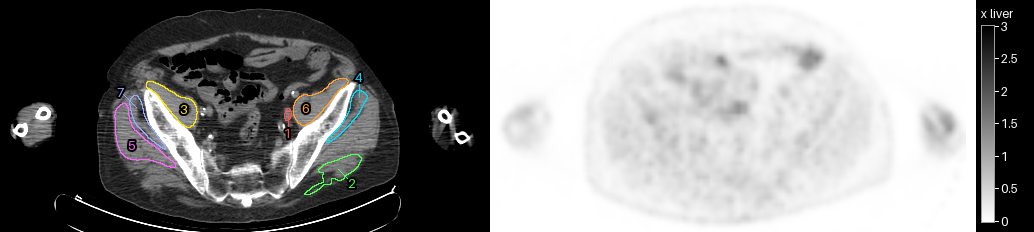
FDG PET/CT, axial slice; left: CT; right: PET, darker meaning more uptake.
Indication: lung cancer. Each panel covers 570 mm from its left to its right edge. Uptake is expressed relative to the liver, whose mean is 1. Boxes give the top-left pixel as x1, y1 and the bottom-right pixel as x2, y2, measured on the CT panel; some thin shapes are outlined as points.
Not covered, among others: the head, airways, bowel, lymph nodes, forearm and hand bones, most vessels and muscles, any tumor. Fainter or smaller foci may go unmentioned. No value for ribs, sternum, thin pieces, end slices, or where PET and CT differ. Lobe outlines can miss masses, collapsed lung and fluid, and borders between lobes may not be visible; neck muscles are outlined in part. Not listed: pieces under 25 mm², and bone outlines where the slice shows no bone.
The slice passes through the pelvis.
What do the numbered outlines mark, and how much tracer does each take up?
1: left iliac vein
2: left gluteus maximus, mean uptake 0.3 times the liver's
3: right iliopsoas, mean uptake 0.4 times the liver's
4: left gluteus minimus, mean uptake 0.3 times the liver's
5: right gluteus medius, mean uptake 0.4 times the liver's
6: left iliopsoas, mean uptake 0.3 times the liver's
7: right gluteus minimus, mean uptake 0.4 times the liver's
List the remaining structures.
Left iliac artery: x1=292 y1=91 x2=298 y2=97
Right iliac artery: x1=200 y1=108 x2=205 y2=115
Right iliac vein: x1=205 y1=107 x2=212 y2=116
Left deep back muscles: x1=260 y1=198 x2=269 y2=204
Right deep back muscles: x1=225 y1=198 x2=237 y2=204
Right gluteus maximus: outline 128,163 145,163 166,170 188,185 206,204 186,204 180,199 189,194 186,191 173,188 153,190 146,187 128,168; mean uptake 0.3 times the liver's
Left gluteus medius: x1=321 y1=98 x2=377 y2=159; mean uptake 0.4 times the liver's
Left ilium: outline 350,83 354,86 343,121 323,142 302,178 291,187 289,171 293,161 293,142 306,126 325,112 339,92; mean uptake 0.5 times the liver's
Right ilium: outline 145,90 153,91 172,117 190,133 199,151 204,179 202,189 197,190 193,186 168,147 153,130 147,115; mean uptake 0.6 times the liver's
Sacrum: x1=200 y1=144 x2=292 y2=206; mean uptake 0.4 times the liver's